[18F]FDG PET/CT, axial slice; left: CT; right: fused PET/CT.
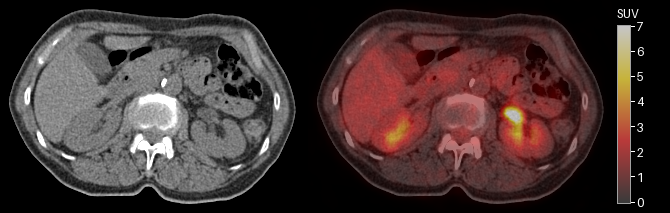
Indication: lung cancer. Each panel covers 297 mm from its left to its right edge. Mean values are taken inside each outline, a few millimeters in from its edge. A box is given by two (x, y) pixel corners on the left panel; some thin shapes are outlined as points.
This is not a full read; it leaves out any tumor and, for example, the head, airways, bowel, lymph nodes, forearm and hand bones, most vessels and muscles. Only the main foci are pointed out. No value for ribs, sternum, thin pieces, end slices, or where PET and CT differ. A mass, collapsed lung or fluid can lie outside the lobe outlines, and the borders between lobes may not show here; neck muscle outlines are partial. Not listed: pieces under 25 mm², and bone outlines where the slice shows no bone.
The slice passes through the abdomen.
The gallbladder is at (76, 42)-(107, 74), mean SUV 1.4. Left kidney (191, 119)-(244, 155): mean SUV 2.4. Right kidney, (64, 107)-(120, 151), mean SUV 2.6. The liver is at (34, 35)-(106, 141) and (104, 36)-(146, 49), mean SUV 1.8. Pancreas, (124, 50)-(177, 80), mean SUV 1.6. Aorta (162, 76)-(181, 94): mean SUV 1.3. IVC: (125, 82)-(144, 94). Left paraspinal muscles (156, 152)-(220, 189): mean SUV 0.7. Right paraspinal muscles (76, 149)-(143, 183): mean SUV 0.6. Left psoas muscle at (181, 116)-(186, 138). The right psoas muscle is at (121, 116)-(129, 132). Vertebrae (parts of two levels): outline (147, 95) (163, 95) (175, 99) (177, 120) (170, 126) (170, 112) (164, 106) (158, 103) (143, 105) (139, 103) (139, 99) and (130, 133)-(141, 152) and (164, 136)-(173, 157) and (138, 141)-(164, 169). Right ribs: (25, 87)-(29, 103) and (37, 130)-(44, 145) and (62, 153)-(73, 158). Left ribs: (275, 93)-(278, 108) and (261, 138)-(269, 152) and (231, 164)-(241, 168).
On PET there is increased uptake at (195, 107)-(214, 138), in or next to the left kidney (peak above the display maximum of SUV 7). On PET there is increased uptake at (81, 128)-(94, 141), in or next to the right kidney (SUV up to 4.5 here).